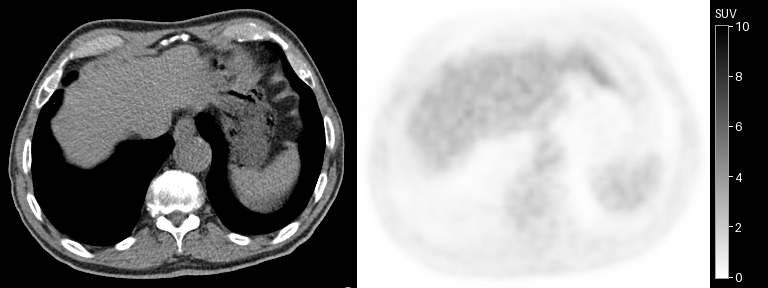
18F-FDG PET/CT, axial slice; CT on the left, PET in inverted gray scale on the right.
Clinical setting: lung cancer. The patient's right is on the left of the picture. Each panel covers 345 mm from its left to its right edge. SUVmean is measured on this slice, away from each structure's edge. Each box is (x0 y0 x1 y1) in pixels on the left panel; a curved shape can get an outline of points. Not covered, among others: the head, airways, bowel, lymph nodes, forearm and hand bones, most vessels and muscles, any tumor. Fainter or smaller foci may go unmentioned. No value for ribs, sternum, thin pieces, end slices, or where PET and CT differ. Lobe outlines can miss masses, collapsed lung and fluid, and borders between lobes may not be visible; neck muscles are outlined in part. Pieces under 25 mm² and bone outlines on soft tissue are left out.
Level of the lung bases and upper abdomen.
[{"structure": "liver", "location": "(51 44 214 168)", "uptake": "SUVmean 2.3"}, {"structure": "left lower lobe", "location": "outline 285,62 311,90 321,115 325,141 321,168 307,205 281,228 268,232 235,231 221,220 208,194 206,178 212,165 212,146 201,135 198,118 208,116 224,144 225,189 237,205 263,216 284,209 302,181 305,161 300,147 308,134 302,111 303,98 286,74", "uptake": "SUVmean 0.3, well below the liver"}, {"structure": "right lower lobe", "location": "(32 92 173 245)", "uptake": "SUVmean 0.4, well below the liver"}, {"structure": "left upper lobe", "location": "(272 45 282 55)"}, {"structure": "spleen", "location": "(232 142 299 205)", "uptake": "SUVmean 1.5, below the liver"}, {"structure": "stomach", "location": "(203 53 270 166)", "uptake": "SUVmean 0.5, well below the liver"}, {"structure": "aorta", "location": "(174 136 211 171)", "uptake": "SUVmean 1.5, below the liver"}, {"structure": "inferior vena cava", "location": "(134 116 170 138)", "uptake": "SUVmean 1.6, below the liver"}, {"structure": "left deep back muscles", "location": "(185 230 241 258)", "uptake": "SUVmean 0.8"}, {"structure": "right deep back muscles", "location": "(120 233 174 263)", "uptake": "SUVmean 0.9"}, {"structure": "vertebrae (parts of two levels)", "location": "(154 172 196 195) and (165 206 187 212) and (185 215 197 222) and (158 216 170 223) and outline 194,221 197,221 197,226 184,233 180,239 179,248 174,235 167,229 157,226 157,223 170,224 175,229 179,229 183,224 190,224"}, {"structure": "right ribs", "location": "(37 79 53 106) and (23 139 30 171) and (28 193 40 218) and (115 238 133 249) and (61 239 91 255)"}, {"structure": "left ribs", "location": "(297 72 313 85) and (325 116 333 146) and (315 173 325 200) and (274 223 299 242) and (230 234 250 245)"}]